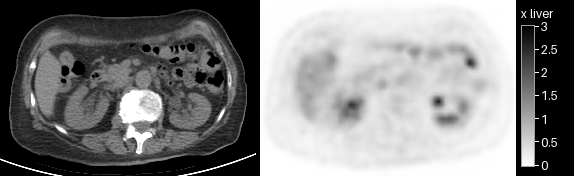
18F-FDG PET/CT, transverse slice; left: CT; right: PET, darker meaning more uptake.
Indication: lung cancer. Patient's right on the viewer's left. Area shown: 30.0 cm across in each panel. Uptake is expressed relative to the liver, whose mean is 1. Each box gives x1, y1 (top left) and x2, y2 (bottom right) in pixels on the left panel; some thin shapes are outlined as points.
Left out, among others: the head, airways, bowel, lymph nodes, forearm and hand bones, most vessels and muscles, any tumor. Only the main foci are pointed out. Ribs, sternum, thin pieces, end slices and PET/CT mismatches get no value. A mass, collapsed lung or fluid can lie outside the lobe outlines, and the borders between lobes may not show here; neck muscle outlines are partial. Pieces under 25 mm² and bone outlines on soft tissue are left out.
The slice passes through the abdomen.
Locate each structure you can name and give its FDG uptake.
[{"structure": "left kidney", "location": "x1=170 y1=93 x2=211 y2=128", "uptake": "about 1.2 x liver"}, {"structure": "right kidney", "location": "x1=65 y1=86 x2=108 y2=128", "uptake": "about 1.1 x liver"}, {"structure": "liver", "location": "x1=35 y1=51 x2=60 y2=115", "uptake": "mean uptake on this slice 1.0 times the whole liver's mean"}, {"structure": "pancreas", "location": "x1=106 y1=64 x2=128 y2=81", "uptake": "about 0.7 x liver"}, {"structure": "aorta", "location": "x1=135 y1=70 x2=151 y2=86", "uptake": "about 0.8 x liver"}, {"structure": "IVC", "location": "x1=113 y1=79 x2=128 y2=87"}, {"structure": "left paraspinal muscles", "location": "x1=144 y1=135 x2=191 y2=153", "uptake": "about 0.3 x liver"}, {"structure": "right paraspinal muscles", "location": "x1=85 y1=136 x2=134 y2=153", "uptake": "about 0.4 x liver"}, {"structure": "right psoas muscle", "location": "x1=112 y1=111 x2=120 y2=127"}, {"structure": "vertebrae (parts of two levels)", "location": "x1=126 y1=93 x2=152 y2=122 and x1=133 y1=114 x2=156 y2=120 and x1=123 y1=125 x2=133 y2=139 and x1=130 y1=131 x2=150 y2=152"}, {"structure": "right ribs", "location": "x1=29 y1=66 x2=34 y2=72 and x1=31 y1=94 x2=34 y2=105 and x1=56 y1=125 x2=65 y2=133"}, {"structure": "left ribs", "location": "x1=228 y1=72 x2=231 y2=85 and x1=218 y1=109 x2=224 y2=119"}]
On PET there is increased uptake at x1=175 y1=99 x2=180 y2=103, in or next to the left kidney (up to 2.6 x liver). On PET there is increased uptake at x1=89 y1=103 x2=95 y2=108, in or next to the right kidney (up to 2.3 x liver).
There is increased uptake outside the named organs at x1=208 y1=60 x2=212 y2=64 (up to 2.5 x liver).